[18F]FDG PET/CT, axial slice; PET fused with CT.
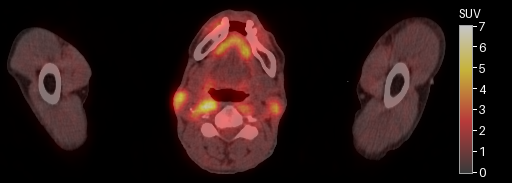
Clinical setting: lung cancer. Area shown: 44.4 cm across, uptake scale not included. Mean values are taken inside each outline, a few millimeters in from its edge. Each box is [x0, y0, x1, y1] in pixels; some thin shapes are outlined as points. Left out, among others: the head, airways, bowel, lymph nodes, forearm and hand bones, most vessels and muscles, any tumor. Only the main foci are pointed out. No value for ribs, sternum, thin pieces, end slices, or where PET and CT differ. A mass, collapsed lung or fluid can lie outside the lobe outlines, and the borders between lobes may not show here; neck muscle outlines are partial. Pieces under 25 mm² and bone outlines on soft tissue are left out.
Level of the middle cervical spine.
Structures:
Left humerus: [384, 62, 408, 108]; SUVmean 0.4
Right humerus: [39, 62, 60, 104]; SUVmean 0.4
Cervical vertebrae (parts of two levels): [216, 106, 241, 126] and [247, 115, 255, 122] and [201, 123, 214, 132] and [236, 126, 257, 139] and [204, 129, 217, 135]; SUVmean 2.1
There is a focus of increased uptake at the level of the middle of the neck, right of the midline, beside the spine (peak SUV 6.3 in this picture), at [190, 95, 217, 118]. Focal uptake at the level of the middle of the neck, far right of the midline, at [173, 90, 187, 110]: peak SUV 5.2 in this picture. There is a focus of increased uptake at the level of the middle of the neck, over 4 cm in front of the spine, near the midline (peak SUV 4.7 in this picture), at [213, 34, 252, 60]. A focus of increased uptake lies at the level of the middle of the neck, far left of the midline, at [269, 101, 280, 114]; peak SUV 4.3 in this picture. There is a focus of increased uptake at the level of the middle of the neck, left of the midline, next to the spine (peak SUV 3.5 in this picture), at [236, 104, 251, 114]. There is a focus of increased uptake at the level of the middle of the neck, over 4 cm in front of the spine (peak SUV 3.3 in this picture), at [211, 20, 224, 31]. At the edge of a vertebra, degenerative change or muscle can take up FDG; infection, inflammation or a tumor can look the same.